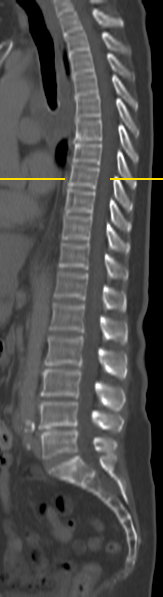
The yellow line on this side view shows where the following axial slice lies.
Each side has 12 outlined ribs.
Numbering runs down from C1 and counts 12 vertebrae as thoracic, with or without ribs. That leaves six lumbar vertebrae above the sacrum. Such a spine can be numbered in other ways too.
The line crosses the T9 vertebral body.
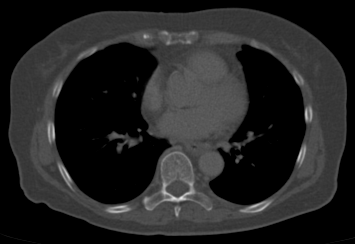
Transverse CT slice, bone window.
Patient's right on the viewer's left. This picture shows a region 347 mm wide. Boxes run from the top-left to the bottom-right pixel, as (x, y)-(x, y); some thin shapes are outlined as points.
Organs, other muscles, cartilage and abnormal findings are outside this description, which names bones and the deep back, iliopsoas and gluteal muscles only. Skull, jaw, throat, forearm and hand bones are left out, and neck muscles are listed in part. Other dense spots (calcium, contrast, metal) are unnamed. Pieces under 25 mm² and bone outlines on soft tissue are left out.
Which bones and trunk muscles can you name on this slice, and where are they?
[{"structure": "part of T8", "location": "(174, 206)-(179, 216)"}, {"structure": "T9 vertebra", "location": "(146, 152)-(211, 209)"}, {"structure": "left 5th rib", "location": "(251, 41)-(273, 54)"}, {"structure": "left 6th rib", "location": "(293, 72)-(302, 85)"}, {"structure": "left 7th rib", "location": "(305, 107)-(312, 122)"}, {"structure": "left 8th rib", "location": "(297, 144)-(305, 166)"}, {"structure": "left 9th rib", "location": "(239, 201)-(270, 212)"}, {"structure": "right 5th rib", "location": "(77, 49)-(96, 59)"}, {"structure": "right 6th rib", "location": "(52, 81)-(61, 97)"}, {"structure": "right 7th rib", "location": "(48, 123)-(54, 143)"}, {"structure": "right 8th rib", "location": "(59, 164)-(73, 191)"}, {"structure": "right 9th rib", "location": "(106, 204)-(133, 212) and (143, 197)-(148, 203)"}, {"structure": "sternum", "location": "(164, 33)-(193, 43)"}, {"structure": "left deep back muscles", "location": "(182, 204)-(227, 222)"}, {"structure": "right deep back muscles", "location": "(134, 204)-(173, 222)"}]